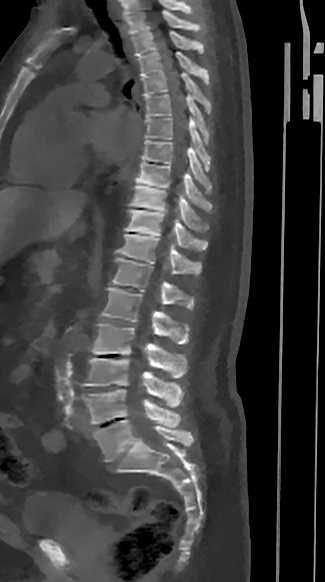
CT, side view through the middle of the spine, bone window.
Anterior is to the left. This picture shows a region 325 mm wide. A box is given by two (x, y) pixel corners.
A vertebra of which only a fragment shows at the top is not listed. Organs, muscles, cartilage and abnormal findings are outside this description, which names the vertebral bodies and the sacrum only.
Vertebral levels from the top down:
- C7: (124, 0)-(138, 13) (only partly shown)
- T1: (128, 12)-(148, 31)
- T2: (134, 31)-(155, 51)
- T3: (140, 52)-(161, 71)
- T4: (143, 74)-(167, 91)
- T5: (146, 94)-(170, 114)
- T6: (146, 116)-(172, 137)
- T7: (143, 140)-(172, 161)
- T8: (140, 162)-(170, 185)
- T9: (134, 184)-(165, 209)
- T10: (131, 208)-(162, 233)
- T11: (123, 232)-(156, 259)
- T12: (115, 258)-(152, 287)
- L1: (104, 288)-(141, 319)
- L2: (95, 322)-(134, 353)
- L3: (87, 357)-(128, 385)
- L4: (86, 388)-(127, 421)
- L5: (95, 420)-(133, 459)
- Sacrum and coccyx: (115, 438)-(201, 571)